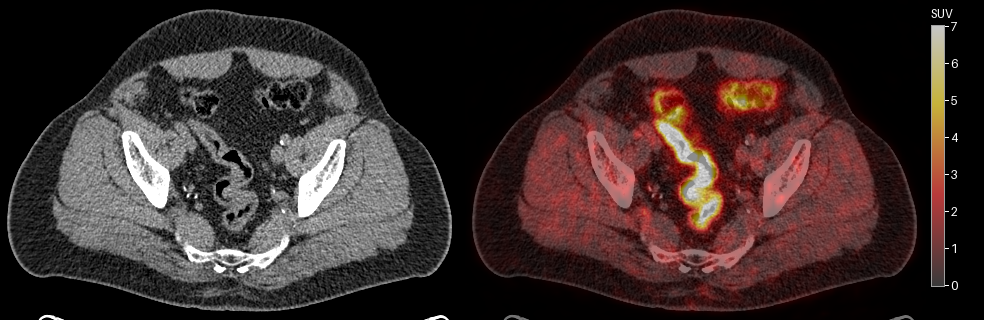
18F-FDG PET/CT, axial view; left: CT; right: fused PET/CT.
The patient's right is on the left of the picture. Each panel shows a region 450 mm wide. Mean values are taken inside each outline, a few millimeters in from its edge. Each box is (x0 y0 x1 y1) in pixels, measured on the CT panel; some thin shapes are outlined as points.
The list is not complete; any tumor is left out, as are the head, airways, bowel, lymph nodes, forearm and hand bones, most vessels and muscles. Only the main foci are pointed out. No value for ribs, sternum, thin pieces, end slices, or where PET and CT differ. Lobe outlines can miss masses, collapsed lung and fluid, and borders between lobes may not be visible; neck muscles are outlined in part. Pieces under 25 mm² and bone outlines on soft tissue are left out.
Pelvic level.
Left iliac artery at (281 134 289 144). Right iliac artery at (174 122 186 133). Left iliac vein: (271 144 284 163). Right iliac vein: (182 133 195 152). Left gluteus maximus, (268 222 403 283), SUVmean 0.9. The right gluteus maximus is at (57 207 189 278), SUVmean 1.1. Left gluteus medius (313 131 406 227): SUVmean 1.2. Right gluteus medius, (61 128 130 213), SUVmean 1.4. Left gluteus minimus outline 361,134 366,134 367,140 357,180 338,200 328,203 328,194 338,184 347,166 348,148: SUVmean 1.2. The right gluteus minimus is at outline 102,124 109,125 115,133 124,167 140,188 144,200 125,192 111,177 102,146, SUVmean 1.3. Left iliopsoas (285 113 350 172): SUVmean 1.1. Right iliopsoas (119 110 181 166): SUVmean 1.0. The left ilium is at (298 139 344 217) and (282 238 287 244), SUVmean 1.5. The right ilium is at (122 131 169 207), SUVmean 1.5. Sacrum, (185 244 283 272), SUVmean 1.1.
There is increased uptake outside the named organs at (191 107 255 227), (259 84 294 108), (190 93 197 112) and (296 86 305 93) (brightest of these: peak above SUV 7, the top of the scale).